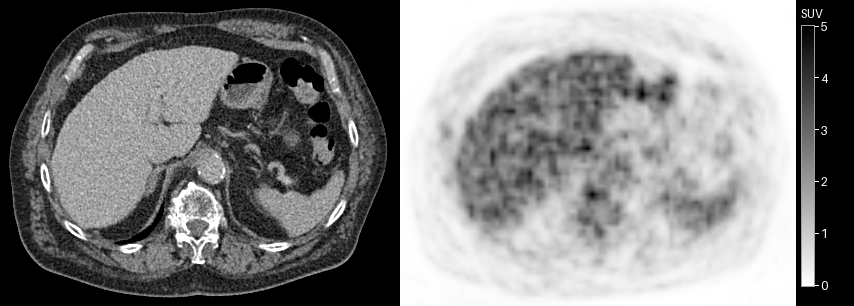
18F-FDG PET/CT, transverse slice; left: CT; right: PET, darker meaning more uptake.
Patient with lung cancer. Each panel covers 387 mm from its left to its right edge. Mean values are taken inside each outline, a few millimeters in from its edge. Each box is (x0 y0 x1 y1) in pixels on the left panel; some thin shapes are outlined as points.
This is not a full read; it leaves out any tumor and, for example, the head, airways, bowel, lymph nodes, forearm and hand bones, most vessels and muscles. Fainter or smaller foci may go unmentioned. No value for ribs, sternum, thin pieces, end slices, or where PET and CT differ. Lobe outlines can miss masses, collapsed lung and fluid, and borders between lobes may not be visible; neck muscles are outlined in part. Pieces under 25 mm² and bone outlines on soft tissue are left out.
The slice passes through the abdomen.
| Structure | Location | Uptake |
|---|---|---|
| right adrenal gland | (145 165 164 195) | - |
| liver | (51 45 238 227) | SUVmean 2.7 |
| right lower lobe | (131 208 162 239) | - |
| spleen | (257 171 344 235) | SUVmean 2.5 |
| stomach | (220 59 272 109) | SUVmean 2.4; in or next to it: peak above SUV 5, the top of the scale |
| aorta | (197 156 224 182) | SUVmean 2.4 |
| inferior vena cava | (148 145 176 162) | SUVmean 2.9 |
| portal and splenic vein | (148 88 164 122) and (277 173 292 184) | - |
| left deep back muscles | (205 239 267 272) | SUVmean 0.7 |
| right deep back muscles | (122 240 188 273) | SUVmean 0.8 |
| vertebrae (parts of two levels) | (171 182 222 247) and outline 183,236 193,237 196,240 210,236 213,239 213,242 206,241 202,245 199,255 204,261 192,262 194,248 184,239 179,241 180,237 | SUVmean 2.6 |
| right ribs | (42 110 50 135) and (40 163 48 190) and (65 220 84 238) and (119 245 139 252) | - |
| left ribs | (349 120 358 144) and (326 199 345 225) and (260 242 290 250) | - |